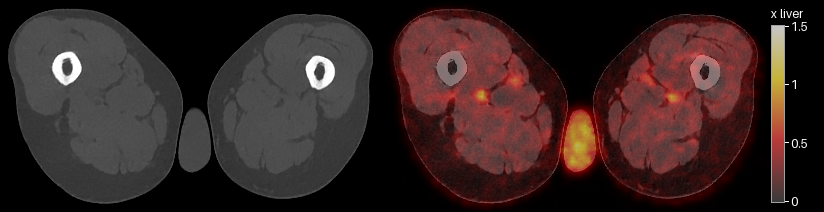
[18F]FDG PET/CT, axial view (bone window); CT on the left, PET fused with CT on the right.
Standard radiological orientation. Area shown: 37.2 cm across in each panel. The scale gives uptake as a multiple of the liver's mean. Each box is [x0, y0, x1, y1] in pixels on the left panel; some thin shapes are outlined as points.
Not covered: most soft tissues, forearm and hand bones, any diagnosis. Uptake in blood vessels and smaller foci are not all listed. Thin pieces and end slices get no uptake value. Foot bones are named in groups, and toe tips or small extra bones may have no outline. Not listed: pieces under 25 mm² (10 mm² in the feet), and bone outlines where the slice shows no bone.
The slice passes through the thighs.
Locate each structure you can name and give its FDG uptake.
The left femur is at [305, 54, 335, 89], about 0.2 x liver. Right femur [52, 49, 81, 85]: about 0.1 x liver.